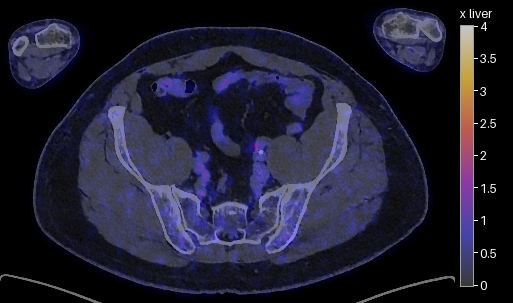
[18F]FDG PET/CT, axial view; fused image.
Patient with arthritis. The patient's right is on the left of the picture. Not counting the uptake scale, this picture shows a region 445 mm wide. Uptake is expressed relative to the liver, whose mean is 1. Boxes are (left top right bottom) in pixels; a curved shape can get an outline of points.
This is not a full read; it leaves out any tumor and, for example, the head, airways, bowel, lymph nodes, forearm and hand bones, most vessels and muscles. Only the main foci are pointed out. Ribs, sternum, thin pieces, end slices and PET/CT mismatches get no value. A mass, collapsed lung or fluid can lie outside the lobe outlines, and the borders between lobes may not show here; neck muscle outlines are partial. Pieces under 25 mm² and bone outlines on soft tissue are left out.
Pelvic level.
Left iliac artery at (257 150 264 158). The right iliac artery is at (196 151 207 161). The left iliac vein is at (256 165 269 180). Right iliac vein at (191 159 204 174). Left paraspinal muscles (233 245 261 261): about 0.2 x liver. Right paraspinal muscles (197 244 224 261): about 0.3 x liver. The left gluteus maximus is at outline 367,204 377,205 377,211 358,231 304,257 295,260 282,258 311,233 329,227, about 0.3 x liver. The right gluteus maximus is at outline 84,199 166,245 175,260 172,263 153,260 108,237 85,214, about 0.2 x liver. Left gluteus medius outline 364,124 375,130 380,141 383,156 380,186 361,200 305,229 302,221 310,205 330,182 346,173 361,157 361,128: about 0.3 x liver. Right gluteus medius (79 127 156 227): about 0.2 x liver. Left gluteus minimus outline 353,119 358,128 357,158 346,172 324,184 325,178 347,154 348,131: about 0.3 x liver. The right gluteus minimus is at outline 104,122 109,125 116,158 133,181 117,174 105,158 102,134, about 0.3 x liver. The left iliopsoas muscle is at (265 104 338 181), about 0.2 x liver. The right iliopsoas muscle is at (125 118 190 181), about 0.2 x liver. The left iliac bone is at outline 337,103 350,104 345,156 314,187 290,242 279,251 268,251 269,241 280,222 285,187 313,178 331,152 337,128, about 0.5 x liver. The right iliac bone is at outline 116,104 124,106 122,123 131,156 154,183 170,186 171,197 181,215 182,228 190,241 190,252 180,252 166,240 148,190 120,162 114,145 113,123 108,116 109,107, about 0.5 x liver. The sacrum is at (172 189 284 246), about 0.5 x liver.